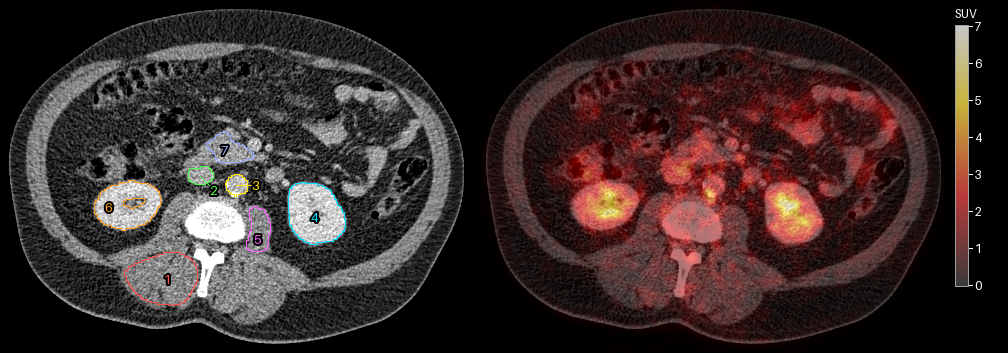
18F-FDG PET/CT, axial view; left: CT; right: fused PET/CT.
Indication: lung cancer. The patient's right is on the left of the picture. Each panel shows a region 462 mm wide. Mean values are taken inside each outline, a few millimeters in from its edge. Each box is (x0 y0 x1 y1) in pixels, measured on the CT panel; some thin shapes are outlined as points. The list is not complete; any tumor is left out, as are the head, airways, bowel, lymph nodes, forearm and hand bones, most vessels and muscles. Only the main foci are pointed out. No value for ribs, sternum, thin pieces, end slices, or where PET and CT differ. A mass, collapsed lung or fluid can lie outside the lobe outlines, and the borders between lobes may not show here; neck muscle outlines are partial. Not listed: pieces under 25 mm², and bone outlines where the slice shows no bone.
The slice passes through the abdomen.
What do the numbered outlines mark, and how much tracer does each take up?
1: right deep back muscles, SUVmean about 0.7
2: inferior vena cava, SUVmean about 2.8
3: aorta, SUVmean about 2.3
4: left kidney, SUVmean about 3.2
5: left psoas, SUVmean about 0.9
6: right kidney, SUVmean about 3.1
7: pancreas, SUVmean about 1.9
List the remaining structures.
Left deep back muscles: (214 262 280 318); SUVmean about 0.8
Right psoas: (158 195 185 239); SUVmean about 1.0
Vertebra: (186 203 244 242) and (194 249 224 296)
On PET there is increased uptake at (299 193 331 225), in or next to the left kidney (peak SUV 6.8 in this picture). On PET there is increased uptake at (119 190 144 218), in or next to the right kidney (peak SUV 5.9 in this picture).